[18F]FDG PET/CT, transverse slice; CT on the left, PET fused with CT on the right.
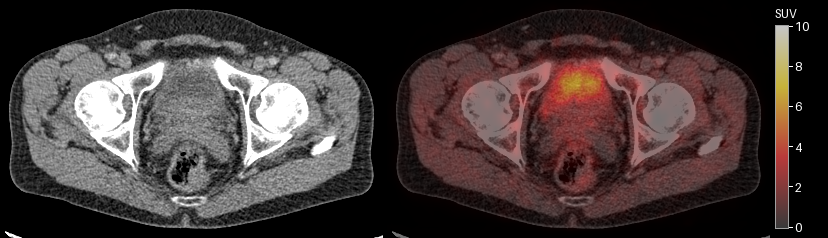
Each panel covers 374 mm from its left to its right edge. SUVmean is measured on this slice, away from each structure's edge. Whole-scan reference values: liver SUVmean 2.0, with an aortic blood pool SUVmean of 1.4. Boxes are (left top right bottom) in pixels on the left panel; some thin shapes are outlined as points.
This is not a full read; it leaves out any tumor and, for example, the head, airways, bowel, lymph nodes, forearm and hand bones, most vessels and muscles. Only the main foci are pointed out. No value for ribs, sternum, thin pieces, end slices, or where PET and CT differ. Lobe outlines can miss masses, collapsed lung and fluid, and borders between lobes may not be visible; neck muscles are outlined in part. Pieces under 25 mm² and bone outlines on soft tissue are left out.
The slice passes through the pelvis.
| Structure | Location | Uptake |
|---|---|---|
| urinary bladder | (152 61 229 123) | peak SUV 6.6 in this picture |
| left femoral artery | (268 55 278 65) | - |
| right femoral artery | (107 52 117 62) | - |
| left femoral vein | (253 57 267 70) | - |
| right femoral vein | (116 54 131 67) | - |
| left gluteus maximus | outline 342,151 349,157 346,167 315,184 234,210 207,210 208,203 222,191 259,172 | SUVmean about 0.9 |
| right gluteus maximus | (35 145 166 213) | SUVmean about 1.0 |
| right gluteus medius | (22 91 57 144) | SUVmean about 1.2 |
| right gluteus minimus | (48 114 74 134) | - |
| left iliopsoas | (279 57 312 82) | SUVmean about 1.2 |
| right iliopsoas | (71 52 106 73) | SUVmean about 0.7 |
| left hip bone around the acetabulum | outline 216,57 238,71 260,75 267,80 264,90 249,102 251,111 255,117 257,112 260,121 268,128 289,134 280,147 247,165 244,164 247,153 244,105 238,92 225,87 208,67 208,60 | SUVmean about 1.3 |
| right hip bone around the acetabulum | outline 158,62 166,62 163,76 155,87 141,95 135,109 132,128 135,161 132,162 134,165 128,164 96,141 91,129 114,126 121,118 122,109 127,110 130,99 111,84 113,79 | SUVmean about 1.2 |
| coccyx or lowest sacrum | (175 197 203 205) | - |
| left femur | (256 82 308 133) and (314 137 332 153) | SUVmean about 0.5 |
| right femur | (74 80 125 131) | SUVmean about 0.7 |
Increased uptake in or close to the urinary bladder lies at (169 70 214 99); peak SUV 6.6 in this picture.